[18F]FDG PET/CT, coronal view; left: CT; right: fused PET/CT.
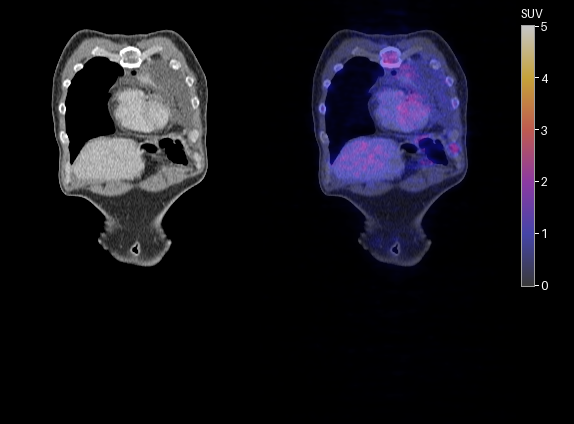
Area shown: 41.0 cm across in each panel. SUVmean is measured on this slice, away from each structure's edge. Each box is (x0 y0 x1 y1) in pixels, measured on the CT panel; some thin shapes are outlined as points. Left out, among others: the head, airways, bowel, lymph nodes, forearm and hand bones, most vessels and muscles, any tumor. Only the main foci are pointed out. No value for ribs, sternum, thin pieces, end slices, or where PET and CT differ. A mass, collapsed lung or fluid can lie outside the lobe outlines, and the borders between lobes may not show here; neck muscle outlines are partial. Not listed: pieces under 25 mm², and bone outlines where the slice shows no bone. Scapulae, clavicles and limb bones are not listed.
The plane lies in the front part of the trunk.
[{"structure": "liver", "location": "(74 139 143 179)", "uptake": "SUVmean 1.2"}, {"structure": "right lower lobe", "location": "(69 146 81 160)"}, {"structure": "right middle lobe", "location": "(66 88 114 147)", "uptake": "SUVmean 0.2"}, {"structure": "right upper lobe", "location": "(67 58 122 98)", "uptake": "SUVmean 0.2"}, {"structure": "stomach", "location": "(146 143 158 155)"}, {"structure": "myocardium", "location": "(143 98 170 130)"}, {"structure": "left ventricle", "location": "(149 105 164 125)", "uptake": "SUVmean 1.4"}, {"structure": "right ventricle", "location": "(114 88 152 132)", "uptake": "SUVmean 1.1"}, {"structure": "sternum", "location": "(119 47 140 68)"}, {"structure": "right ribs", "location": "(74 64 82 70) and (64 81 70 87) and (60 105 65 113) and (60 133 63 140)"}, {"structure": "left ribs", "location": "(185 77 192 85) and (192 98 197 108)"}]